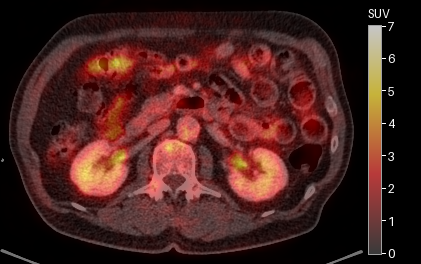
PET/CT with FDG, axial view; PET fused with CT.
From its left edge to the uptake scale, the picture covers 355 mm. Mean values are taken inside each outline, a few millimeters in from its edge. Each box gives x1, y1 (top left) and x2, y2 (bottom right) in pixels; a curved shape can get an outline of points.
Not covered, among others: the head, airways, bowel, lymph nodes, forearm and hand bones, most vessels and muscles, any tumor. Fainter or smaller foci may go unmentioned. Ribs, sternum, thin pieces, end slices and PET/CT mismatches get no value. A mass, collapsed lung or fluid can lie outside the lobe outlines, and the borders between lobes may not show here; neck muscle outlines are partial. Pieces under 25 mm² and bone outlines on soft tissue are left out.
Abdomen.
Anatomy and uptake:
Left kidney: x1=228 y1=148 x2=287 y2=201; SUVmean 3.1
Right kidney: x1=70 y1=140 x2=127 y2=195; SUVmean 3.4
Pancreas: x1=141 y1=93 x2=173 y2=118; SUVmean 1.9
Aorta: x1=176 y1=116 x2=200 y2=139; SUVmean 2.6
Inferior vena cava: x1=148 y1=119 x2=169 y2=133
Left deep back muscles: x1=181 y1=196 x2=247 y2=236; SUVmean 0.7
Right deep back muscles: x1=101 y1=197 x2=170 y2=232; SUVmean 0.8
Left psoas: x1=199 y1=148 x2=210 y2=178
Right psoas: x1=138 y1=150 x2=147 y2=178
Vertebra: x1=134 y1=140 x2=220 y2=198; SUVmean 2.4
Right rib: x1=71 y1=202 x2=84 y2=209
Left ribs: x1=327 y1=104 x2=337 y2=113 and x1=331 y1=136 x2=337 y2=150 and x1=305 y1=185 x2=314 y2=198 and x1=262 y1=210 x2=274 y2=215
On PET there is increased uptake at x1=234 y1=158 x2=245 y2=167, in or next to the left kidney (peak SUV 5.2 in this picture). On PET there is increased uptake at x1=80 y1=163 x2=92 y2=180 and x1=112 y1=152 x2=124 y2=164, in or next to the right kidney (brightest of these: peak SUV 5.1 in this picture).
There is increased uptake outside the named organs at x1=110 y1=58 x2=126 y2=67 (peak SUV 5.3 in this picture).